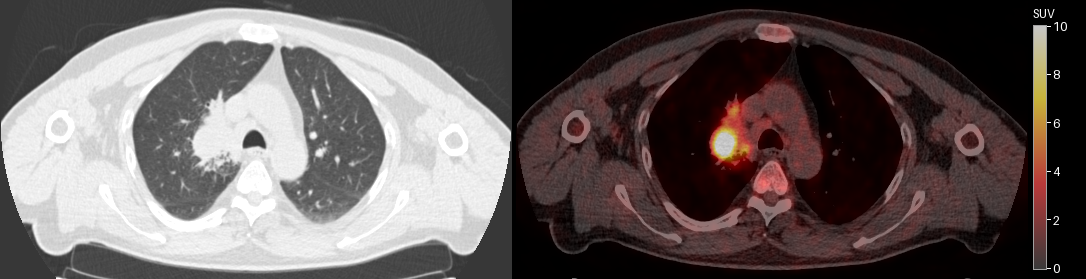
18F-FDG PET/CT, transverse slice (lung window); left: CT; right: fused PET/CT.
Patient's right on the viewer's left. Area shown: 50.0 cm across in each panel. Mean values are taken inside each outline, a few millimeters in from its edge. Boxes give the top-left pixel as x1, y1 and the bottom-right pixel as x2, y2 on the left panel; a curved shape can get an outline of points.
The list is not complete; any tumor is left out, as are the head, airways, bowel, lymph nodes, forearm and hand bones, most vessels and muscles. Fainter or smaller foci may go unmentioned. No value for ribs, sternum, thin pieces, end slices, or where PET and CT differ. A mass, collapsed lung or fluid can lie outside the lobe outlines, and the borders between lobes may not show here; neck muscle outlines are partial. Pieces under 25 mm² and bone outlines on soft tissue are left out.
The slice passes through the chest.
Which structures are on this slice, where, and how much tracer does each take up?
Left lower lobe, x1=280 y1=172 x2=360 y2=223, SUVmean 0.6. The right lower lobe is at x1=163 y1=195 x2=217 y2=219. Left upper lobe x1=280 y1=47 x2=385 y2=197: SUVmean 0.4. Right upper lobe, x1=132 y1=41 x2=273 y2=205, SUVmean 0.5. Aorta x1=249 y1=84 x2=305 y2=179: SUVmean 1.2. The left deep back muscles are at x1=255 y1=214 x2=291 y2=243, SUVmean 0.8. Right deep back muscles x1=215 y1=212 x2=245 y2=239: SUVmean 0.8. Left humerus, x1=439 y1=124 x2=467 y2=154, SUVmean 1.0. Right humerus x1=46 y1=110 x2=73 y2=142: SUVmean 1.1. The left scapula is at outline 403,190 408,192 406,202 382,225 353,242 343,246 338,245 345,237 355,238 384,221 393,210. Right scapula at outline 101,184 108,187 115,206 133,226 143,232 159,233 164,240 150,237 127,223 102,197 99,190. Sternum at x1=240 y1=24 x2=276 y2=42. The vertebra is at x1=238 y1=161 x2=271 y2=194 and x1=234 y1=197 x2=274 y2=223, SUVmean 2.5. The right ribs are at x1=140 y1=77 x2=160 y2=96 and x1=123 y1=112 x2=133 y2=131 and x1=126 y1=147 x2=134 y2=177 and outline 149,203 156,204 161,211 178,221 196,221 221,209 223,212 220,221 214,225 196,230 177,230 164,223 151,210. The left ribs are at x1=353 y1=80 x2=376 y2=103 and x1=385 y1=123 x2=394 y2=146 and x1=368 y1=171 x2=385 y2=203.
Increased uptake in the chest, right of the midline, next to the right upper lobe covers x1=194 y1=101 x2=236 y2=168 (peak above SUV 10, the top of the scale).